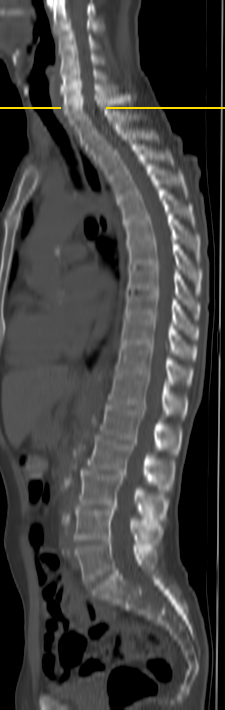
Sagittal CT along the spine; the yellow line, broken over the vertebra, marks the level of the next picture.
The line runs through the body of C7.
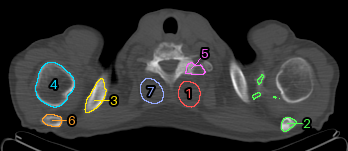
Transverse CT slice, bone window.
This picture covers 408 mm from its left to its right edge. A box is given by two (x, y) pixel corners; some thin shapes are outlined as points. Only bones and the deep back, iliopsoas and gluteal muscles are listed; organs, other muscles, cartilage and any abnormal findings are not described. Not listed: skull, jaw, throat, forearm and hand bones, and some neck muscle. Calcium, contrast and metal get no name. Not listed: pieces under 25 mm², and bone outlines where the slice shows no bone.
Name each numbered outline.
1: left deep back muscles (part)
2: left scapula
3: right clavicle
4: right humerus
5: T1 vertebra
6: right scapula
7: right deep back muscles (part)
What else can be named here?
Part of C6: (160, 43)-(174, 46)
C7 vertebra: outline (175, 45) (180, 46) (184, 56) (196, 56) (186, 64) (184, 73) (170, 86) (158, 73) (147, 70) (147, 64) (138, 59) (152, 60) (159, 46) (163, 50) (170, 50)
Left clavicle: (231, 63)-(252, 102)
Left humerus: (275, 58)-(313, 103)